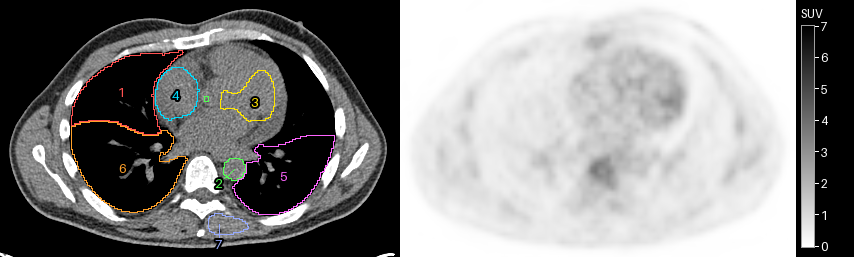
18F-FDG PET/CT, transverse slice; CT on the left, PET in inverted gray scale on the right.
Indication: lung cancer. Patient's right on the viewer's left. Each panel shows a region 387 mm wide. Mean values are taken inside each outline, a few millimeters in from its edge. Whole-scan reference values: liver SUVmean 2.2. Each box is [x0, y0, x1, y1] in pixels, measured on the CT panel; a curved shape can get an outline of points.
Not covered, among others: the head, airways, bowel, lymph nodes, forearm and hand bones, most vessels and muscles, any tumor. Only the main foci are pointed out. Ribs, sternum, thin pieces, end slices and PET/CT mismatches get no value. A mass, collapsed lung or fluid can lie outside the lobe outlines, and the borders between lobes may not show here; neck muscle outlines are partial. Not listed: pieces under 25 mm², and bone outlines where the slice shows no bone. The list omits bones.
The slice passes through the chest.
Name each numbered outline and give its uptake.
1: right middle lobe, SUVmean 0.6, well below the liver
2: aorta, SUVmean 1.5, below the liver
3: left ventricle, SUVmean 2.0, similar to the liver
4: right atrium, SUVmean 1.3, below the liver
5: left lower lobe, SUVmean 0.7, well below the liver
6: right lower lobe, SUVmean 0.8, well below the liver
7: left deep back muscles, SUVmean 0.6
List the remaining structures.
Left upper lobe: [255, 41, 334, 145]; SUVmean 0.5, well below the liver
Myocardium: outline 257,58 273,62 284,79 287,93 284,114 271,131 261,131 249,123 265,121 274,111 274,81 265,69 257,69 239,91 223,89 241,67; SUVmean 2.0, similar to the liver
Left atrium: [180, 109, 247, 151]; SUVmean 1.4, below the liver
Right ventricle: [184, 46, 257, 85]; SUVmean 1.6, below the liver
Right deep back muscles: [157, 212, 196, 234]; SUVmean 0.7